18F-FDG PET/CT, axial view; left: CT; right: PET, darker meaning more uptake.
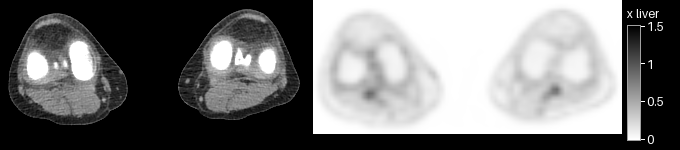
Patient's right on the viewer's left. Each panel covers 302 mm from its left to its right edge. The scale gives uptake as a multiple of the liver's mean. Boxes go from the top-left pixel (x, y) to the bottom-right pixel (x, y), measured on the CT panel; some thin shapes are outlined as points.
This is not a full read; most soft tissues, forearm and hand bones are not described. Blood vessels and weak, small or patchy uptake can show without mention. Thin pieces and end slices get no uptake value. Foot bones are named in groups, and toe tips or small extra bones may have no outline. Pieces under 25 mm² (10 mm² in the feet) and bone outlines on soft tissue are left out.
Knee region.
| Structure | Location | Uptake |
|---|---|---|
| left femur | (209, 37) to (233, 73) and (255, 45) to (276, 76) | mean uptake 0.1 times the liver's |
| right femur | (67, 40) to (95, 81) and (26, 49) to (49, 82) | mean uptake 0.1 times the liver's |
| left tibia | (234, 48) to (251, 69) | - |
| right tibia | (55, 62) to (65, 70) | - |